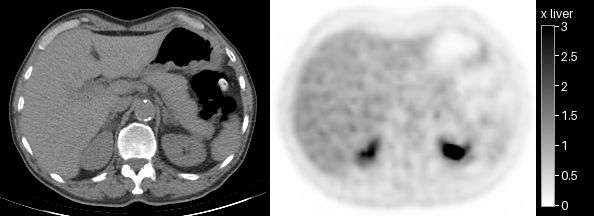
FDG PET/CT, axial view; left: CT; right: PET, darker meaning more uptake.
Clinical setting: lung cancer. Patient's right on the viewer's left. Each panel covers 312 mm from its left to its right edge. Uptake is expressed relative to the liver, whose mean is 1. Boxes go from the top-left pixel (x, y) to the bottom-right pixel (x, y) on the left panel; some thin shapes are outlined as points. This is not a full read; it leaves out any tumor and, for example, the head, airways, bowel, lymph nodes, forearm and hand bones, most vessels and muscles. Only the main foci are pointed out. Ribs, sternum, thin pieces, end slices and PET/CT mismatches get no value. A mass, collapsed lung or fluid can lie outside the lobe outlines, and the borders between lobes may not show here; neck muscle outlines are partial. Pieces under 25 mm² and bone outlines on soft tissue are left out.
Abdomen.
[{"structure": "left adrenal gland", "location": "(163, 108) to (176, 124)"}, {"structure": "right adrenal gland", "location": "(105, 113) to (116, 125)"}, {"structure": "left kidney", "location": "(161, 134) to (205, 166)", "uptake": "mean uptake 2.8 times the liver's"}, {"structure": "right kidney", "location": "(81, 131) to (112, 170)", "uptake": "mean uptake 2.0 times the liver's"}, {"structure": "liver", "location": "(22, 29) to (167, 177)", "uptake": "here 1.0 times the whole liver's mean"}, {"structure": "pancreas", "location": "(145, 72) to (212, 135)", "uptake": "mean uptake 0.8 times the liver's"}, {"structure": "spleen", "location": "(211, 118) to (239, 159)", "uptake": "mean uptake 0.7 times the liver's"}, {"structure": "stomach", "location": "(145, 27) to (219, 72)", "uptake": "mean uptake 0.3 times the liver's"}, {"structure": "aorta", "location": "(135, 100) to (155, 120)", "uptake": "mean uptake 0.9 times the liver's"}, {"structure": "inferior vena cava", "location": "(110, 96) to (130, 112)", "uptake": "mean uptake 0.9 times the liver's"}, {"structure": "portal and splenic vein", "location": "(83, 85) to (103, 93)"}, {"structure": "left deep back muscles", "location": "(144, 174) to (198, 195)", "uptake": "mean uptake 0.4 times the liver's"}, {"structure": "right deep back muscles", "location": "(78, 177) to (131, 195)", "uptake": "mean uptake 0.4 times the liver's"}, {"structure": "vertebrae (parts of two levels)", "location": "(118, 123) to (155, 158) and (145, 164) to (154, 179) and (121, 165) to (128, 173) and outline (143, 169) (145, 169) (149, 175) (144, 176) (140, 180) (138, 186) (141, 192) (135, 193) (133, 192) (136, 186) (134, 180) (129, 176) (125, 176) (124, 173) (130, 170) (137, 176)", "uptake": "mean uptake 0.7 times the liver's"}, {"structure": "right ribs", "location": "(25, 66) to (31, 78) and (18, 97) to (22, 109) and (22, 138) to (31, 153) and (92, 173) to (106, 181) and (51, 174) to (62, 181)"}, {"structure": "left ribs", "location": "(227, 49) to (234, 60) and (240, 76) to (244, 88) and (243, 116) to (247, 130) and (221, 155) to (232, 166) and (179, 174) to (198, 179)"}]
Increased uptake in or close to the left kidney lies at (172, 142) to (198, 160); peak over 3 x liver, where the scale ends. Increased uptake in or close to the right kidney lies at (89, 142) to (106, 159); peak over 3 x liver, where the scale ends.